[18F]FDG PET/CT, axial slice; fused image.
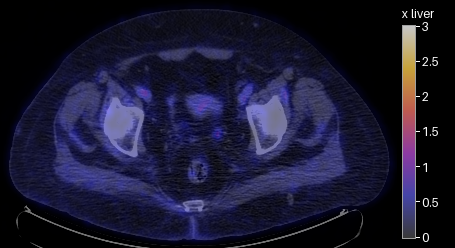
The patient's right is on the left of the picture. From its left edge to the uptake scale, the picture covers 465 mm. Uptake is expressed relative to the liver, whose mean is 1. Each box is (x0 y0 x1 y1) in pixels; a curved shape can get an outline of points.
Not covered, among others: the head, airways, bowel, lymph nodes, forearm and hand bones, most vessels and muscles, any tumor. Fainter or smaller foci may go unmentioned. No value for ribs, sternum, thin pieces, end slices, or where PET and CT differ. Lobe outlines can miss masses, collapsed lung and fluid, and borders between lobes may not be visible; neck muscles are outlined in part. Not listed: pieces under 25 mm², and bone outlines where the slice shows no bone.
Pelvis.
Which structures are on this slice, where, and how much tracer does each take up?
| Structure | Location | Uptake |
|---|---|---|
| left external iliac or femoral artery | (243 86 251 96) | - |
| right external iliac or femoral artery | (136 87 143 96) | - |
| left external iliac or femoral vein | (237 92 246 104) | - |
| right external iliac or femoral vein | (142 91 151 102) | - |
| left gluteus maximus | outline 331,143 337,145 342,161 342,167 336,174 316,182 266,193 236,206 222,203 224,196 235,185 313,158 | mean uptake 0.3 times the liver's |
| right gluteus maximus | outline 63,151 86,166 134,179 152,187 170,206 160,208 63,179 57,169 58,158 | mean uptake 0.4 times the liver's |
| left gluteus medius | (300 93 329 146) | mean uptake 0.3 times the liver's |
| right gluteus medius | (59 95 87 149) | mean uptake 0.4 times the liver's |
| left gluteus minimus | (285 91 305 142) | mean uptake 0.3 times the liver's |
| right gluteus minimus | outline 93,96 96,98 96,117 110,144 109,147 95,138 84,118 87,105 | mean uptake 0.3 times the liver's |
| left iliopsoas | (251 75 287 103) | mean uptake 0.3 times the liver's |
| right iliopsoas | (106 80 138 106) | mean uptake 0.5 times the liver's |
| left ilium and acetabulum | (246 96 286 154) | mean uptake 0.3 times the liver's |
| right ilium and acetabulum | (104 98 143 156) | mean uptake 0.3 times the liver's |
| coccyx or lowest sacrum | (176 200 205 210) | - |